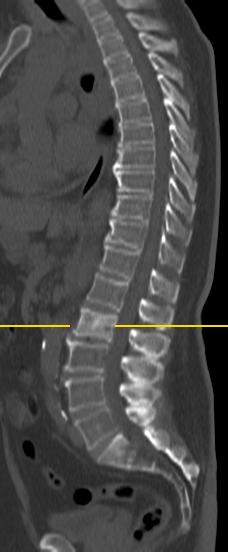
The yellow line on this side view shows where the following axial slice lies.
The line runs through the body of L2.
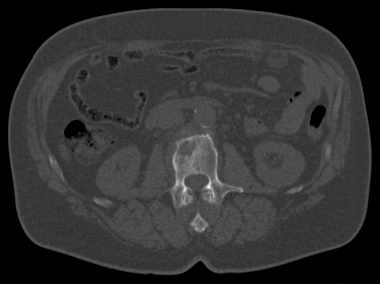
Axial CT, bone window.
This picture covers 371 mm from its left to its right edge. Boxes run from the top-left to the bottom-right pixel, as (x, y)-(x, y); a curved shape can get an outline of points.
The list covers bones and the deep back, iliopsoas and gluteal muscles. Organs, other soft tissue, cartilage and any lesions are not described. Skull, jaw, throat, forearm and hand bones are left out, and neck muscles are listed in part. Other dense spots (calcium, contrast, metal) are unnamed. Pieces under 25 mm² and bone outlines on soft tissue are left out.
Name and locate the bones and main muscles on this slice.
| Structure | Location |
|---|---|
| part of L1 | (191, 214)-(207, 231) and (181, 194)-(191, 204) and (203, 191)-(211, 202) |
| L2 vertebra | (168, 133)-(242, 207) |
| left 12th rib | (288, 186)-(303, 193) |
| right 11th rib | (50, 155)-(62, 177) |
| right 12th rib | (93, 198)-(110, 205) |
| left deep back muscles | (208, 194)-(269, 242) |
| right deep back muscles | (117, 203)-(189, 245) |
| left psoas | (224, 144)-(250, 182) |
| right psoas | (144, 147)-(167, 189) |